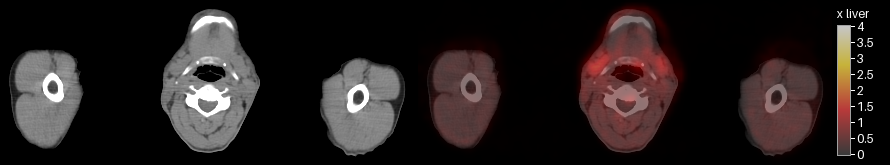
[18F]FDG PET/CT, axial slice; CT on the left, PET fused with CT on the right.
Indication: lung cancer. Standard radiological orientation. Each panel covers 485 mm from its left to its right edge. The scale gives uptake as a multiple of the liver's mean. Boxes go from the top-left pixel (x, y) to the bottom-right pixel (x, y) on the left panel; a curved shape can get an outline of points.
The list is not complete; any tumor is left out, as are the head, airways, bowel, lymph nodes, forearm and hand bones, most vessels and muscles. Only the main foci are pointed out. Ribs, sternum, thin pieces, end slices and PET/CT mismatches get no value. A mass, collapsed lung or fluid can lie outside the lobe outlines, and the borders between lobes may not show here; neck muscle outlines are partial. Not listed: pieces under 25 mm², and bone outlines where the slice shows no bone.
Level of the middle cervical spine.
Structures:
Left humerus: (347, 85) to (368, 112); about 0.2 x liver
Right humerus: (43, 74) to (63, 101); about 0.3 x liver
Cervical vertebra: (186, 85) to (229, 116)
Focal uptake at the level of the middle of the neck, right of the midline, in front of the spine, at (173, 59) to (185, 70): up to 1.6 x liver.